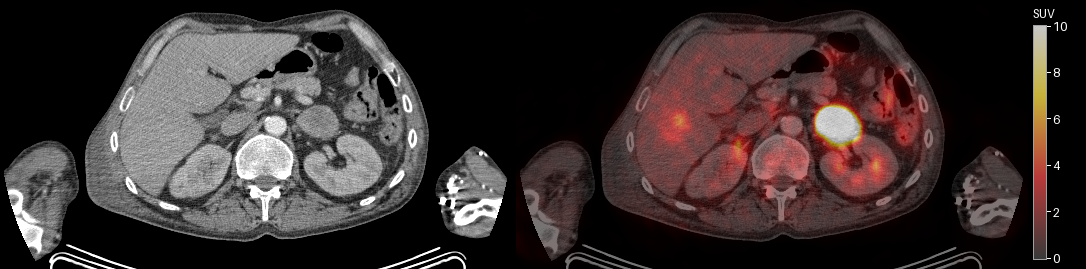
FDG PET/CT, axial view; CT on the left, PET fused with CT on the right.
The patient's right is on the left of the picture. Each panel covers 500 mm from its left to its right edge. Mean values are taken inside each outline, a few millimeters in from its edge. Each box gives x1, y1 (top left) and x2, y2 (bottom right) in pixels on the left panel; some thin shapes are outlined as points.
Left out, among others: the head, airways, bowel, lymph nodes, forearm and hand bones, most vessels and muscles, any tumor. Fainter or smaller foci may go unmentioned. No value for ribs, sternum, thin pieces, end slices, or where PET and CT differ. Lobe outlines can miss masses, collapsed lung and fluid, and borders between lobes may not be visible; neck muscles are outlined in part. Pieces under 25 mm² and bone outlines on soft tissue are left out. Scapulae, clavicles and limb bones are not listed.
The slice passes through the abdomen.
Structures:
- Left kidney: x1=303 y1=134 x2=382 y2=195; SUVmean 2.2
- Right kidney: x1=169 y1=144 x2=231 y2=198; SUVmean 1.5
- Liver: x1=120 y1=33 x2=299 y2=195; SUVmean 1.4 away from the focus
- Pancreas: x1=277 y1=76 x2=320 y2=95; SUVmean 1.7
- Stomach: x1=255 y1=47 x2=316 y2=83; SUVmean 0.5
- Aorta: x1=264 y1=116 x2=287 y2=135; SUVmean 1.4
- Inferior vena cava: x1=221 y1=113 x2=251 y2=135; SUVmean 1.5
- Portal and splenic vein: x1=240 y1=87 x2=268 y2=99 and x1=295 y1=94 x2=311 y2=104
- Left deep back muscles: x1=272 y1=197 x2=342 y2=229; SUVmean 0.7
- Right deep back muscles: x1=191 y1=199 x2=257 y2=229; SUVmean 0.7
- Vertebra: x1=235 y1=136 x2=293 y2=178 and outline 252,187 259,188 264,193 275,187 279,191 279,196 271,196 268,199 267,220 263,220 263,204 260,197 251,196; SUVmean 1.9
- Right ribs: x1=120 y1=88 x2=131 y2=110 and x1=111 y1=133 x2=117 y2=150 and x1=126 y1=177 x2=136 y2=193 and x1=160 y1=202 x2=179 y2=209
- Left ribs: x1=386 y1=64 x2=399 y2=86 and x1=403 y1=94 x2=411 y2=110 and x1=409 y1=130 x2=416 y2=146 and x1=391 y1=171 x2=404 y2=186 and x1=360 y1=197 x2=374 y2=204
On PET there is increased uptake at x1=321 y1=162 x2=325 y2=169 and x1=356 y1=158 x2=364 y2=174, in or next to the left kidney (brightest of these: peak SUV 5.7 in this picture). Increased uptake in or close to the right kidney lies at x1=218 y1=139 x2=226 y2=159; peak SUV 5.8 in this picture.
Focal uptake at the edge of the liver, at x1=157 y1=114 x2=168 y2=127: peak SUV 5.3 in this picture.
There is increased uptake outside the named organs at x1=371 y1=93 x2=375 y2=104 (peak SUV 4.7 in this picture). Uptake is also increased at x1=298 y1=103 x2=346 y2=150 (peak above SUV 10, the top of the scale).